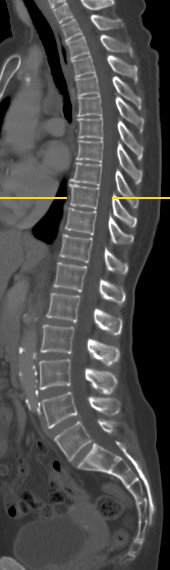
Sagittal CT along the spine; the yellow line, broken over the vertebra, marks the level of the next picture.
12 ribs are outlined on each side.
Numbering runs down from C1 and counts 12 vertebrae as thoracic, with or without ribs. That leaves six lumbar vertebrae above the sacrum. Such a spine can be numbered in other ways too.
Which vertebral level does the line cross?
Level: T10.
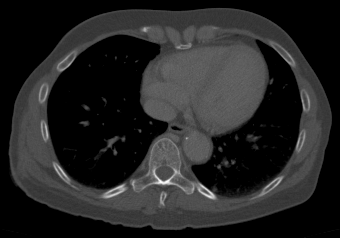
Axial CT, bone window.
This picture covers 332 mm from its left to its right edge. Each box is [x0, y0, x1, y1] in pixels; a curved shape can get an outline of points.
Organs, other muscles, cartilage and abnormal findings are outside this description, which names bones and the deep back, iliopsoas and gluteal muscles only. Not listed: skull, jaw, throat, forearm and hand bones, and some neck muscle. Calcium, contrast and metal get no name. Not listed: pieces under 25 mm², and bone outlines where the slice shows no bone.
| Structure | Location |
|---|---|
| part of T9 | [160, 191, 165, 204] |
| T10 | [132, 137, 194, 193] |
| left rib 6 | [269, 40, 294, 64] |
| left rib 7 | [300, 88, 310, 110] |
| left rib 8 | [297, 128, 305, 150] |
| left rib 9 | [252, 176, 284, 198] |
| left rib 10 | [190, 179, 216, 200] |
| right rib 6 | [57, 50, 77, 70] |
| right rib 7 | [38, 82, 48, 101] |
| right rib 8 | [41, 119, 47, 141] |
| right rib 9 | [52, 162, 76, 187] |
| right rib 10 | [98, 178, 136, 198] |
| left paraspinal muscles | [168, 190, 213, 210] |
| right paraspinal muscles | [117, 188, 157, 209] |